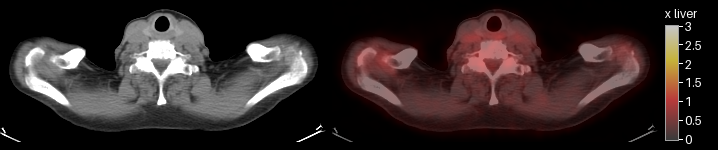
PET/CT with FDG, axial slice; CT on the left, PET fused with CT on the right.
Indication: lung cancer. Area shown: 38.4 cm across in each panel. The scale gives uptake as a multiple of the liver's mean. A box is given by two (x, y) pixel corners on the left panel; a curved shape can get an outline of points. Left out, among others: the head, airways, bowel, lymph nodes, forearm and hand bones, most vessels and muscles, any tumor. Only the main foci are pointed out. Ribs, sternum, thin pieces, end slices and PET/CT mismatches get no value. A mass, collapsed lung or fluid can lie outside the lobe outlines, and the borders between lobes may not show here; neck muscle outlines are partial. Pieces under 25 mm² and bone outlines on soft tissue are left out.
The slice passes through the thoracic inlet.
Structures:
Left lobe of the thyroid: (175, 29)-(181, 35)
Right lobe of the thyroid: (144, 27)-(150, 35)
Left paraspinal muscles: (166, 78)-(187, 101); about 0.3 x liver
Right paraspinal muscles: (133, 74)-(153, 98); about 0.4 x liver
Left clavicle: (249, 45)-(281, 61); about 0.2 x liver
Right clavicle: (50, 50)-(82, 68); about 0.3 x liver
Left scapula: outline (289, 48) (300, 53) (304, 71) (294, 82) (250, 102) (267, 85) (288, 71) (282, 55); about 0.4 x liver
Right scapula: outline (35, 48) (43, 51) (46, 60) (37, 76) (52, 85) (65, 103) (35, 89) (28, 81) (26, 58); about 0.4 x liver
Vertebrae (parts of two levels): (131, 42)-(189, 62) and (130, 60)-(154, 72) and (168, 60)-(191, 74) and (154, 69)-(169, 81) and (158, 81)-(165, 104); about 0.6 x liver